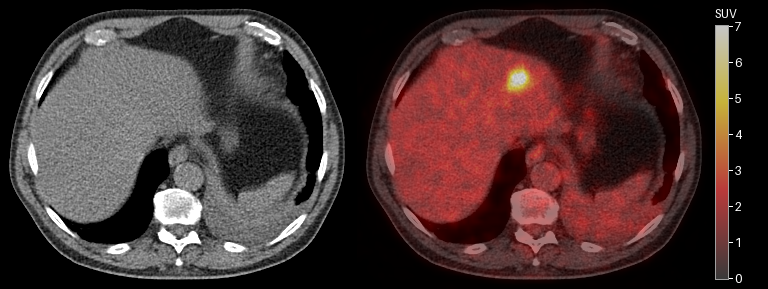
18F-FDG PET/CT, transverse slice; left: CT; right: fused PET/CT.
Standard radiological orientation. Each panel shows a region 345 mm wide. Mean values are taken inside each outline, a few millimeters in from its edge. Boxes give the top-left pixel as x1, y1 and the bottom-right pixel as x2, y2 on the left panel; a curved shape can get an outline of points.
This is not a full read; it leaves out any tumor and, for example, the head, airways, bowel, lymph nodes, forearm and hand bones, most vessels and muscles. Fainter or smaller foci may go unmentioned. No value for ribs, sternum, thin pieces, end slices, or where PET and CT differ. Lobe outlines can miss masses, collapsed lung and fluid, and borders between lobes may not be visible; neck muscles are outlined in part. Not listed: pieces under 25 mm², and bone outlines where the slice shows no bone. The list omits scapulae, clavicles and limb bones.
Level of the lung bases and upper abdomen.
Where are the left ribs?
At x1=311 y1=79 x2=324 y2=112 and x1=319 y1=153 x2=326 y2=180 and x1=268 y1=215 x2=304 y2=245 and x1=225 y1=243 x2=245 y2=251.
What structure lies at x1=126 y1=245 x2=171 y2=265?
Right deep back muscles, SUVmean 0.7.
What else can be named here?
Liver: x1=34 y1=41 x2=208 y2=223; SUVmean 2.0
Left upper lobe: x1=288 y1=54 x2=316 y2=103
Spleen: x1=242 y1=174 x2=296 y2=207; SUVmean 1.7, similar to the liver
Stomach: x1=226 y1=124 x2=237 y2=148
Inferior vena cava: x1=138 y1=129 x2=162 y2=153; SUVmean 1.6, below the liver
Right ribs: x1=36 y1=72 x2=52 y2=98 and x1=29 y1=144 x2=36 y2=174 and x1=48 y1=209 x2=75 y2=237 and x1=106 y1=244 x2=129 y2=253
Aorta: x1=176 y1=162 x2=204 y2=190; SUVmean 1.7, similar to the liver
Vertebrae (parts of three levels): outline 168,189 182,190 189,195 185,197 180,195 178,199 176,197 163,203 162,209 159,210 162,214 159,217 156,215 154,196 156,193 and x1=159 y1=203 x2=201 y2=225 and x1=159 y1=230 x2=170 y2=235 and x1=159 y1=235 x2=199 y2=251 and x1=176 y1=258 x2=181 y2=265
Left deep back muscles: x1=184 y1=249 x2=233 y2=269; SUVmean 0.8
Left lower lobe: x1=297 y1=99 x2=320 y2=202
Right lower lobe: outline 155,149 162,149 162,153 167,154 167,177 154,187 154,198 150,199 154,203 154,215 146,224 146,232 134,236 133,240 126,240 125,244 93,244 92,240 80,240 76,236 80,228 100,228 105,220 112,220 134,198 138,170 143,169 143,162 155,153; SUVmean 0.6, well below the liver